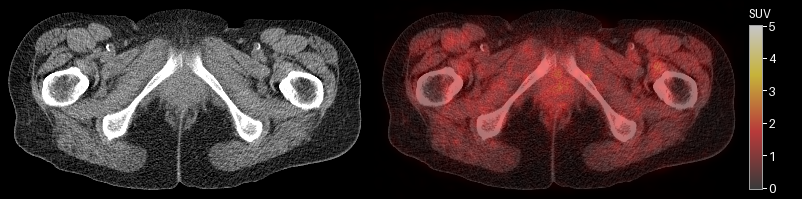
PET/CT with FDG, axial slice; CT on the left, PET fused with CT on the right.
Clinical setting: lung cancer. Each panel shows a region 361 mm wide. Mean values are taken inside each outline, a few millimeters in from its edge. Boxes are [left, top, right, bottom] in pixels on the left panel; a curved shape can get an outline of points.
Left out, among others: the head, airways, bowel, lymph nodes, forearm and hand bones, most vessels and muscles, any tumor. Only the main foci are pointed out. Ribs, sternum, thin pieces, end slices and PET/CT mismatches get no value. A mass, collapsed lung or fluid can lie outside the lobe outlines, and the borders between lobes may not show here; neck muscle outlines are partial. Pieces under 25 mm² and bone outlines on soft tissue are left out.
Pelvis.
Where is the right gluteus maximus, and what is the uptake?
At [52, 115, 144, 170]; mean SUV 0.8.
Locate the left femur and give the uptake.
At [279, 71, 323, 109]; mean SUV 0.8.
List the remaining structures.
Left ischium and pubis: outline 192,54 200,57 204,68 242,114 260,121 261,131 254,140 239,136 227,106 187,63; mean SUV 1.2
Left iliopsoas muscle: [273, 60, 289, 76]
Right iliopsoas muscle: [78, 58, 92, 71]
Right ischium and pubis: outline 172,54 175,57 181,55 181,65 179,63 169,76 138,101 123,134 111,139 105,136 102,130 104,117 126,109; mean SUV 1.2
Right femur: [40, 67, 89, 106]; mean SUV 0.9
Left gluteus maximus: [212, 117, 314, 170]; mean SUV 0.8